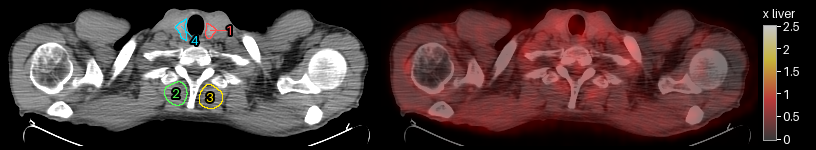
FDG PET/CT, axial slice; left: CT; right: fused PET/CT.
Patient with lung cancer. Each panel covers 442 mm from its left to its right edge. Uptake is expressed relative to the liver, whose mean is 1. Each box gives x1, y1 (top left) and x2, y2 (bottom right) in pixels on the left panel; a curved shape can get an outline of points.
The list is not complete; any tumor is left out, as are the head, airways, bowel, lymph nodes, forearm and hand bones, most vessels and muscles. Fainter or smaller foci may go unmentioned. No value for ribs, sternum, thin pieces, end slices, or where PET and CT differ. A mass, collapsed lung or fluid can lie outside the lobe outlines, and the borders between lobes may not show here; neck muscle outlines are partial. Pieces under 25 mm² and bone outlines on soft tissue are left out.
Lower neck and top of the chest.
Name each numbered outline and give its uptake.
1: left lobe of the thyroid
2: right paraspinal muscles, about 0.4 x liver
3: left paraspinal muscles, about 0.6 x liver
4: right lobe of the thyroid
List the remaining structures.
Left clavicle: x1=244 y1=36 x2=260 y2=61
Right clavicle: x1=113 y1=41 x2=133 y2=77
Left humerus: x1=306 y1=48 x2=346 y2=90; about 0.2 x liver
Right humerus: x1=30 y1=43 x2=72 y2=93; about 0.2 x liver
Left scapula: x1=278 y1=73 x2=320 y2=93 and x1=305 y1=105 x2=323 y2=123; about 0.4 x liver
Right scapula: x1=68 y1=61 x2=102 y2=88 and x1=47 y1=100 x2=71 y2=117; about 0.3 x liver
Vertebrae (parts of two levels): x1=180 y1=47 x2=210 y2=65 and x1=176 y1=67 x2=184 y2=70 and outline 176,68 185,71 193,81 196,81 202,74 212,71 212,74 199,85 192,108 187,106 190,98 190,86 and x1=204 y1=69 x2=212 y2=73 and x1=162 y1=72 x2=176 y2=84 and x1=212 y1=76 x2=226 y2=87; about 0.6 x liver
Right ribs: x1=144 y1=51 x2=169 y2=59 and x1=143 y1=67 x2=167 y2=77
Left ribs: x1=232 y1=56 x2=247 y2=64 and x1=224 y1=72 x2=241 y2=83